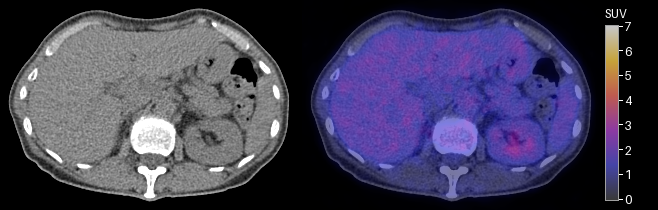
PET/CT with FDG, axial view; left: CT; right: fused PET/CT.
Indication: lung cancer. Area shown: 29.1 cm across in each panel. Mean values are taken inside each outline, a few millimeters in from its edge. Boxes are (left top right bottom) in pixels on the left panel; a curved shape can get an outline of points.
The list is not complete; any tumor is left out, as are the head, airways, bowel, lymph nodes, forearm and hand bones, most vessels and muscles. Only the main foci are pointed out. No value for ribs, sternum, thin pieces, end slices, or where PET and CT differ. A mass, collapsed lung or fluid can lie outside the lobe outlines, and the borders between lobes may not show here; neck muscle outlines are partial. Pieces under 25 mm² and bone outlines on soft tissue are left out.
Abdomen.
Structures:
- Left adrenal gland: (186 103 195 110)
- Right adrenal gland: (120 113 127 124)
- Left kidney: (185 119 241 164); SUVmean 1.9, similar to the liver
- Liver: (29 27 221 161) and (122 83 138 93); SUVmean 1.8
- Pancreas: (186 80 230 115); SUVmean 1.6, similar to the liver
- Spleen: (245 94 272 152); SUVmean 1.7, similar to the liver
- Stomach: (197 45 232 82); SUVmean 1.8, similar to the liver
- Aorta: (156 96 176 115); SUVmean 1.8, similar to the liver
- Inferior vena cava: (120 91 148 113); SUVmean 1.3, below the liver
- Portal and splenic vein: (120 79 132 87)
- Left deep back muscles: (157 168 215 193); SUVmean 0.7
- Right deep back muscles: (89 167 144 190); SUVmean 0.7
- Left psoas: (177 143 181 155)
- Right psoas: (122 142 127 153)
- Vertebra: (131 120 175 155) and (139 167 164 196); SUVmean 1.7
- Right ribs: (29 68 36 79) and (20 87 25 98) and (23 117 30 133) and (46 150 61 161) and (77 164 88 167)
- Left ribs: (259 62 269 72) and (273 85 278 98) and (271 120 278 135) and (239 154 253 166) and (211 167 222 170)